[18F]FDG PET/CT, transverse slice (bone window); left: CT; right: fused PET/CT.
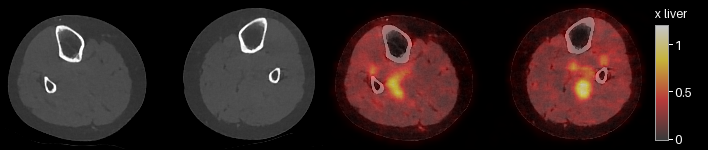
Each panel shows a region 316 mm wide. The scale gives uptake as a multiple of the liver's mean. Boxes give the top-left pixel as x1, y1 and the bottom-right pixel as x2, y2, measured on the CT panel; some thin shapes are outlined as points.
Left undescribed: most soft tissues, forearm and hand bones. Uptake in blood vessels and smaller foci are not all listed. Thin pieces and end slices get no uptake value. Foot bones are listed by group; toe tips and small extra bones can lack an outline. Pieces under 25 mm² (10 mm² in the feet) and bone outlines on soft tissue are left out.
Lower legs.
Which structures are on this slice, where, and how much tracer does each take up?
Structures:
- Left fibula: x1=268 y1=67 x2=279 y2=82
- Right fibula: x1=44 y1=76 x2=57 y2=93
- Left tibia: x1=239 y1=17 x2=267 y2=53; about 0.1 x liver
- Right tibia: x1=55 y1=25 x2=84 y2=62; about 0.1 x liver